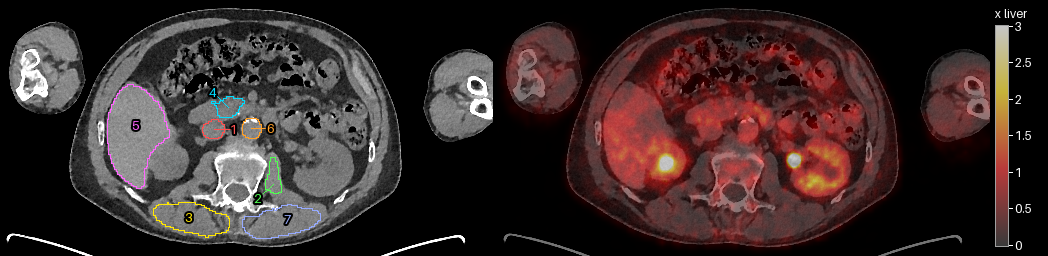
18F-FDG PET/CT, transverse slice; CT on the left, PET fused with CT on the right.
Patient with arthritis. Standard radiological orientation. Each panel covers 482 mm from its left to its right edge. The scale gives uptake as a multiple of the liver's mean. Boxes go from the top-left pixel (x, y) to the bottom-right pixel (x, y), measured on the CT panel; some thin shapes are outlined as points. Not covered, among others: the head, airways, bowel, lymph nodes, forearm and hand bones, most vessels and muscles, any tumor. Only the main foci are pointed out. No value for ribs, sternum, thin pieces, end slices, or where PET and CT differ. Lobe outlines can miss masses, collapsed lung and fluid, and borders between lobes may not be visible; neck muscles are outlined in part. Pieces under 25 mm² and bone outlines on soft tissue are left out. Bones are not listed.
Abdominal level.
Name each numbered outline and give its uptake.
1: inferior vena cava, mean uptake 0.8 times the liver's
2: left psoas, mean uptake 0.2 times the liver's
3: right deep back muscles, mean uptake 0.2 times the liver's
4: pancreas, mean uptake 0.8 times the liver's
5: liver, mean uptake on this slice 0.8 times the whole liver's mean
6: aorta, mean uptake 0.9 times the liver's
7: left deep back muscles, mean uptake 0.2 times the liver's
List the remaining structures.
Left kidney: (294, 138) to (353, 195); mean uptake 1.3 times the liver's
Right kidney: (148, 138) to (189, 180); mean uptake 2.3 times the liver's
Right psoas: (196, 156) to (211, 184); mean uptake 0.2 times the liver's
Increased uptake in or close to the left kidney lies at (290, 153) to (303, 167) and (311, 179) to (320, 186); highest among them: peak above 3 times the liver's mean, the top of the scale. Increased uptake in or close to the right kidney lies at (161, 154) to (177, 171); peak above 3 times the liver's mean, the top of the scale.